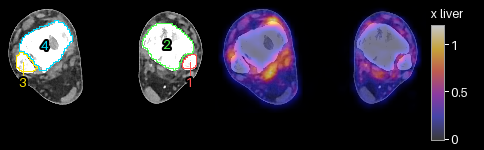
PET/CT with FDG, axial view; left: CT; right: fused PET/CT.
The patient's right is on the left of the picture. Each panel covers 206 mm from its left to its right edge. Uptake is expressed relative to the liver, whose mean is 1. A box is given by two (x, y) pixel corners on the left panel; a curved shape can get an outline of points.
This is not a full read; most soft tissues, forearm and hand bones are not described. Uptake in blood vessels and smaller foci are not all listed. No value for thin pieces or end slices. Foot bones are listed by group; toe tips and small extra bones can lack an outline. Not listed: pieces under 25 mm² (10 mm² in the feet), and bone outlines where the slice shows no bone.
The slice passes through the ankles or feet.
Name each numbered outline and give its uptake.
1: left fibula
2: left tibia, mean uptake 0.1 times the liver's
3: right fibula, mean uptake 0.3 times the liver's
4: right tibia, mean uptake 0.2 times the liver's
A focus of increased uptake lies in the right ankle or foot, next to the right tibia, at (49, 64)-(60, 78); peak uptake 1.1 times the liver's mean. A blood vessel, other physiologic uptake, inflammation or a lesion can look like this.